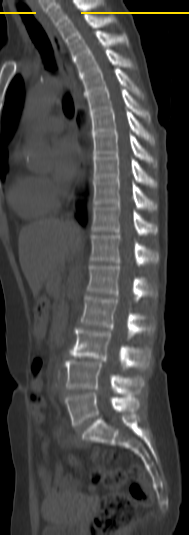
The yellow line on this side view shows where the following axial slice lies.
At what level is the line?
The slice is at T1.
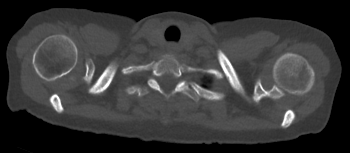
CT, axial slice, bone window.
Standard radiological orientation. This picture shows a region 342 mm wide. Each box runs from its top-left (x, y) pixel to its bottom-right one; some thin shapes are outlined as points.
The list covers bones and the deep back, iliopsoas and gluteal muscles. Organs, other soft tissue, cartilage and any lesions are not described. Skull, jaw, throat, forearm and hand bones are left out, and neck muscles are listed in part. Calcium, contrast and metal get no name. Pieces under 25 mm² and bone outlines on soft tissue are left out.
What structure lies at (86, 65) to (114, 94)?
Right clavicle.
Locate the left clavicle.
Outline (219, 51) (230, 63) (251, 100) (237, 93) (232, 87) (218, 58).
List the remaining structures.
Right humerus: (32, 34) to (77, 80)
Part of T2: (177, 81) to (198, 100) and (138, 88) to (147, 95)
Right scapula: (82, 61) to (93, 88) and (49, 93) to (62, 112) and (66, 76) to (76, 82)
Right deep back muscles: (138, 92) to (162, 114)
Left 1st rib: (202, 69) to (225, 78)
Left deep back muscles: (171, 96) to (195, 117)
Left 2nd rib: (189, 82) to (222, 99)
Right 2nd rib: (127, 87) to (139, 92)
Left humerus: (272, 53) to (314, 95)
T1 vertebra: (152, 59) to (180, 76) and (148, 79) to (162, 93)
Left scapula: (252, 79) to (286, 103) and (281, 109) to (295, 126)
Right 1st rib: (122, 65) to (147, 73)